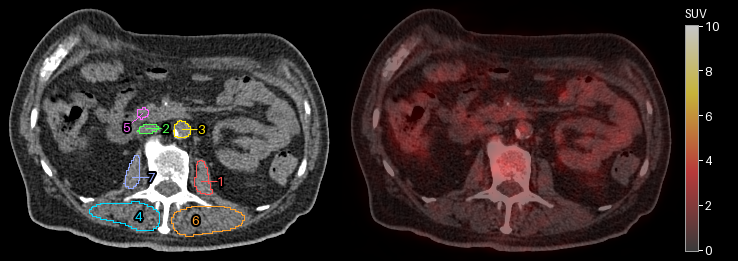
FDG PET/CT, axial slice; CT on the left, PET fused with CT on the right.
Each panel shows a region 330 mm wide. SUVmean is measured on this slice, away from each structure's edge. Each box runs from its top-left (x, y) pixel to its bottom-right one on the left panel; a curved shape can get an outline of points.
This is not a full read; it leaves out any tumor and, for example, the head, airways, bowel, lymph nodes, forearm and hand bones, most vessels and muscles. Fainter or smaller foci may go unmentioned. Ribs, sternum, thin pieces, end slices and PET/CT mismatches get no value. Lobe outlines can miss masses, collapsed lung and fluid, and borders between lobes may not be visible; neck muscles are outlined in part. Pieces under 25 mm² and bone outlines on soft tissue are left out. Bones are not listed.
Abdomen.
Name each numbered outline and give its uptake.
1: left psoas, SUVmean 0.9
2: inferior vena cava
3: aorta, SUVmean 2.3
4: right deep back muscles, SUVmean 0.7
5: pancreas
6: left deep back muscles, SUVmean 0.8
7: right psoas, SUVmean 1.1